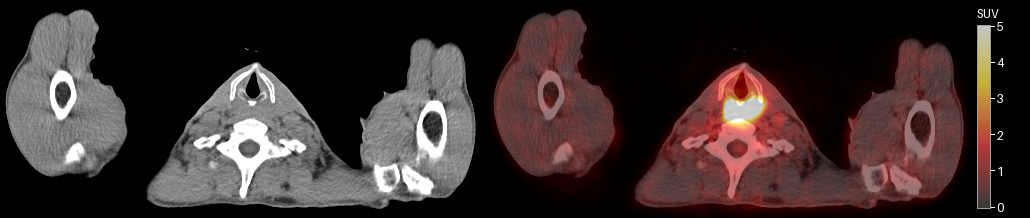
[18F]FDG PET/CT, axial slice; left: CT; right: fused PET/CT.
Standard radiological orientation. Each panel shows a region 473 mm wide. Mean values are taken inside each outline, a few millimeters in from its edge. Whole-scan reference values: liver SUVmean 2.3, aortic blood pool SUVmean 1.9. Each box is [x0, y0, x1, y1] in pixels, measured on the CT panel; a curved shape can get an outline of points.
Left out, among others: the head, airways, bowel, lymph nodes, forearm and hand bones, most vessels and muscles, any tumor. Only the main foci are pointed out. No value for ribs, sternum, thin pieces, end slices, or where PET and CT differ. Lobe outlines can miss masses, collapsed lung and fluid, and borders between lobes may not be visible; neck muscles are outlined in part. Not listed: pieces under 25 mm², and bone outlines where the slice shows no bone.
Level of the thoracic inlet.
The left deep back muscles are at [252, 165, 282, 193], SUVmean about 0.6. The right deep back muscles are at [212, 160, 239, 190], SUVmean about 0.6. The left clavicle is at [374, 165, 398, 190], SUVmean about 0.5. The left humerus is at [409, 100, 446, 168], SUVmean about 0.5. Right humerus, [50, 70, 75, 120], SUVmean about 0.6. Left scapula, [402, 158, 432, 193], SUVmean about 0.8. Right scapula: [65, 144, 83, 164]. The vertebrae (parts of two levels) are at [234, 119, 267, 138] and outline 232,132 247,137 237,143 237,150 246,159 257,155 261,145 254,139 261,136 290,151 285,156 263,159 254,168 243,196 240,195 243,184 240,166 215,147 230,140, SUVmean about 1.4. The right rib is at [195, 135, 220, 147]. The left rib is at [282, 140, 305, 151].
Focal uptake in the lower neck, near the midline, next to the spine, at [235, 96, 276, 122]: peak over SUV 5, where the scale ends.